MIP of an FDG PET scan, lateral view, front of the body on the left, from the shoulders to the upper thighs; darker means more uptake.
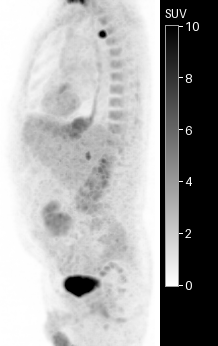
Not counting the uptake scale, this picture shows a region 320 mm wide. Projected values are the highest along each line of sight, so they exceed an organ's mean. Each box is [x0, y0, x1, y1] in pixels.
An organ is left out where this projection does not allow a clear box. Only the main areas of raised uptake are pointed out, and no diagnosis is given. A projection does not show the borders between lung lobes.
| Structure | Location | Uptake |
|---|---|---|
| heart | [36, 71, 94, 117] | peak SUV 4.3 in this picture |
| liver | [15, 110, 123, 193] | projected value about SUV 2.6 |
| urinary bladder | [61, 273, 102, 303] | peak over SUV 10, where the scale ends |
| kidney region | [71, 155, 115, 216] | peak SUV 6.2 in this picture |
Focal uptake at the level of the chest, at [97, 30, 107, 38]: peak over SUV 10, where the scale ends. There is a focus of increased uptake at the level of the lower neck (peak SUV 9.5 in this picture), at [65, 0, 90, 7]. A focus of increased uptake lies at the level of the region below the hip bones, at [53, 335, 67, 345]; peak SUV 5.2 in this picture. A focus of increased uptake lies at the level of the lower neck, at [91, 0, 96, 8]; peak SUV 3.4 in this picture.
Further areas of uptake project over the abdomen or pelvis at [45, 212, 69, 229], [44, 204, 56, 213] and [85, 151, 91, 160]; brightest of these: peak SUV 6.6 in this picture.